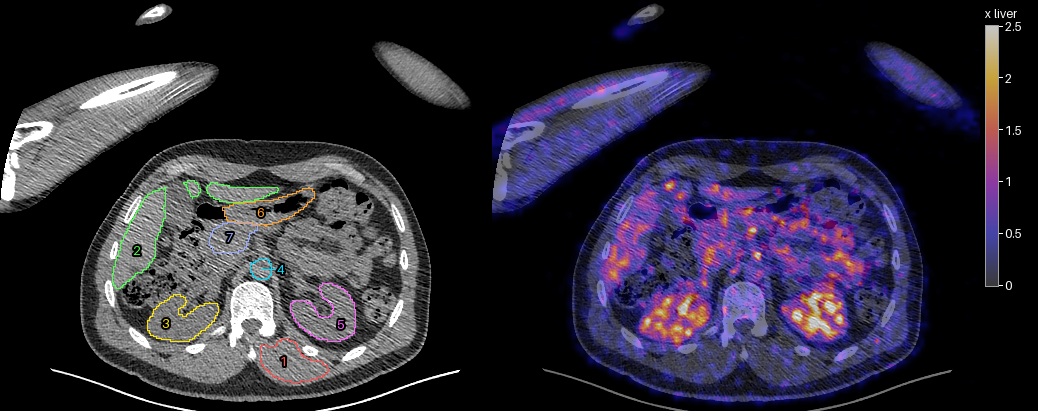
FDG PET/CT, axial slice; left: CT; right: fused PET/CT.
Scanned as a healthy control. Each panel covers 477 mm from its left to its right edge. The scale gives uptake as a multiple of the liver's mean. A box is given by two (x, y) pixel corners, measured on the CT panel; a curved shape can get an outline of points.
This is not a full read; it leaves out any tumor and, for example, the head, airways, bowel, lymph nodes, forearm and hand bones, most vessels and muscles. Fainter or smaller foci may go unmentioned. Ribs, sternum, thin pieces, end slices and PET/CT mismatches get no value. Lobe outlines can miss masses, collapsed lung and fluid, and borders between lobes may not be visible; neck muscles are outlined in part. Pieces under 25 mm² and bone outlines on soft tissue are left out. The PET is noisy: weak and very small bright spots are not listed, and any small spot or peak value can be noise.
Abdominal level.
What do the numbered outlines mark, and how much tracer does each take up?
1: left deep back muscles, mean uptake 0.2 times the liver's
2: liver, here 1.0 times the whole liver's mean
3: right kidney, mean uptake 1.6 times the liver's
4: aorta, mean uptake 0.7 times the liver's
5: left kidney, mean uptake 1.8 times the liver's
6: stomach, mean uptake 0.7 times the liver's; within 1 cm of its outline or inside it: peak over 2.5 x liver, where the scale ends
7: pancreas, mean uptake 0.8 times the liver's
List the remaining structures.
Gallbladder: (164, 182)-(192, 227); mean uptake 0.5 times the liver's
Inferior vena cava: (216, 253)-(240, 269); mean uptake 0.8 times the liver's
Right deep back muscles: (172, 340)-(245, 379); mean uptake 0.2 times the liver's
Right humerus: (1, 158)-(16, 199); mean uptake 0.2 times the liver's
Vertebra: (229, 281)-(274, 345); mean uptake 0.5 times the liver's
Right ribs: (124, 197)-(140, 222) and (111, 241)-(117, 257) and (104, 280)-(113, 305) and (129, 328)-(148, 347) and (186, 345)-(203, 353)
Left ribs: (392, 204)-(404, 230) and (401, 251)-(407, 268) and (391, 300)-(402, 325) and (343, 346)-(365, 359) and (303, 346)-(317, 354)
Increased uptake in or close to the left kidney lies at (300, 311)-(309, 321), (311, 292)-(342, 334) and (332, 301)-(345, 313); highest among them: peak over 2.5 x liver, where the scale ends. On PET there is increased uptake at (153, 318)-(157, 325), (182, 326)-(189, 331) and (186, 297)-(199, 314), in or next to the right kidney (highest among them: peak over 2.5 x liver, where the scale ends).